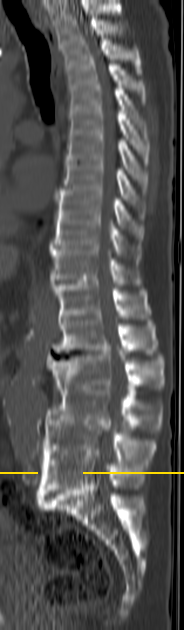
The yellow line on this side view shows where the following axial slice lies.
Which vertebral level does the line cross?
The slice is at L5.
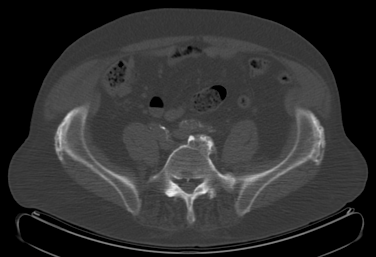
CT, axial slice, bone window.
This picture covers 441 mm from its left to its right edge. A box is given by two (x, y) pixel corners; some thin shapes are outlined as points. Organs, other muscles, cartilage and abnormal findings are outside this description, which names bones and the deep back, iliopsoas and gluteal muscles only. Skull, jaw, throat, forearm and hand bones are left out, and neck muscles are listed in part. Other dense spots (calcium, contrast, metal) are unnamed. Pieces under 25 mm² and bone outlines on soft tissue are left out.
| Structure | Location |
|---|---|
| L5 vertebra | outline (195, 135) (210, 138) (212, 150) (208, 157) (214, 168) (227, 176) (230, 182) (226, 187) (211, 184) (210, 191) (198, 195) (192, 201) (194, 219) (189, 222) (185, 200) (179, 195) (168, 196) (160, 188) (158, 181) (150, 179) (161, 171) (174, 150) (185, 145) (189, 137) |
| left ilium | outline (297, 108) (310, 111) (323, 130) (324, 143) (319, 163) (309, 160) (279, 176) (260, 191) (248, 211) (238, 214) (235, 204) (243, 179) (248, 175) (270, 170) (282, 162) (293, 149) (297, 139) |
| right ilium | outline (83, 105) (88, 107) (82, 130) (85, 145) (101, 165) (133, 183) (140, 203) (136, 214) (127, 209) (118, 192) (96, 173) (71, 158) (65, 156) (61, 161) (58, 157) (54, 138) (56, 131) (71, 110) |
| sacrum | (229, 177)-(235, 186) |
| left deep back muscles | (196, 203)-(234, 232) |
| right deep back muscles | (141, 197)-(184, 231) |
| left gluteus medius | (255, 162)-(316, 207) |
| right gluteus medius | outline (69, 162) (110, 186) (118, 195) (120, 204) (111, 203) (72, 179) (64, 170) (64, 165) |
| left psoas | (222, 121)-(256, 164) |
| left iliacus | outline (292, 123) (295, 126) (296, 138) (288, 154) (268, 167) (253, 170) (251, 166) (273, 158) (280, 151) |
| right psoas | (124, 124)-(157, 164) |
| right iliopsoas | (92, 146)-(121, 170) |